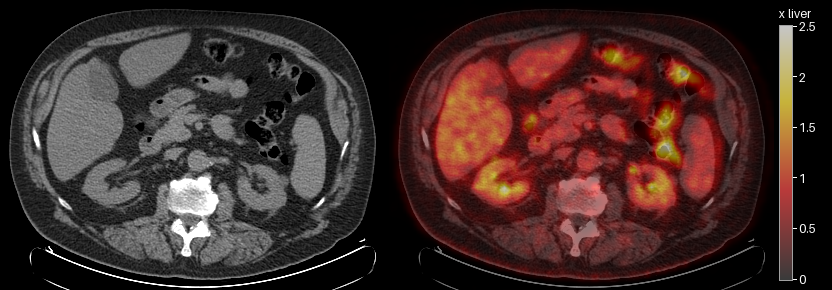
18F-FDG PET/CT, axial slice; CT on the left, PET fused with CT on the right.
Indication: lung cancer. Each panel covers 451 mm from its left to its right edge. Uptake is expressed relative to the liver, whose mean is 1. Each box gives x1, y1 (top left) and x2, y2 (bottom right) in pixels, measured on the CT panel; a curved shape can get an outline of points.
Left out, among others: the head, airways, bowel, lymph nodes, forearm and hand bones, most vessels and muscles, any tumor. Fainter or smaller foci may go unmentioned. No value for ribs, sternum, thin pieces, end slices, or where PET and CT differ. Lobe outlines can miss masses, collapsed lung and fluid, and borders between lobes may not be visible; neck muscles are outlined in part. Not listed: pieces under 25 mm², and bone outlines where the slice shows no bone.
The slice passes through the abdomen.
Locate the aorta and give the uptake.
At x1=188 y1=150 x2=208 y2=170; about 0.8 x liver.
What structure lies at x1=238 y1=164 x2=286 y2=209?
Left kidney, about 1.2 x liver.
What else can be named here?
Stomach with its contents: x1=162 y1=89 x2=193 y2=107; about 0.9 x liver
Vertebrae (parts of two levels): x1=171 y1=179 x2=215 y2=215 and x1=171 y1=219 x2=180 y2=229 and x1=198 y1=220 x2=209 y2=235 and outline 178,226 181,226 186,234 198,228 203,235 194,236 189,241 189,255 183,255 181,252 184,246 184,239 174,231
IVC: x1=165 y1=148 x2=182 y2=158
Left ribs: x1=342 y1=142 x2=347 y2=154 and x1=315 y1=198 x2=324 y2=207
Right paraspinal muscles: x1=109 y1=228 x2=179 y2=259; about 0.3 x liver
Left psoas muscle: x1=218 y1=186 x2=231 y2=219; about 0.3 x liver
Right psoas muscle: x1=156 y1=188 x2=166 y2=217
Liver: x1=46 y1=58 x2=123 y2=180 and x1=119 y1=32 x2=190 y2=85; here 1.1 times the whole liver's mean
Right rib: x1=59 y1=198 x2=70 y2=209
Spleen: x1=291 y1=114 x2=325 y2=197; about 0.7 x liver
Left paraspinal muscles: x1=194 y1=231 x2=265 y2=263; about 0.3 x liver
Pancreas: x1=156 y1=104 x2=195 y2=143; about 0.8 x liver
Gallbladder: x1=89 y1=70 x2=118 y2=101; about 0.6 x liver
Right kidney: x1=83 y1=158 x2=140 y2=204; about 1.3 x liver
Increased uptake in or close to the right kidney lies at x1=112 y1=186 x2=119 y2=193; up to 2.4 x liver.
There is also increased uptake at x1=291 y1=70 x2=298 y2=76 (up to 2.4 x liver), outside the named organs. Uptake is also increased at x1=271 y1=142 x2=282 y2=153 (up to 2.4 x liver).